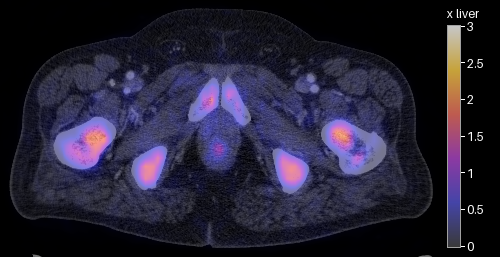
[18F]FDG PET/CT, transverse slice; fused image.
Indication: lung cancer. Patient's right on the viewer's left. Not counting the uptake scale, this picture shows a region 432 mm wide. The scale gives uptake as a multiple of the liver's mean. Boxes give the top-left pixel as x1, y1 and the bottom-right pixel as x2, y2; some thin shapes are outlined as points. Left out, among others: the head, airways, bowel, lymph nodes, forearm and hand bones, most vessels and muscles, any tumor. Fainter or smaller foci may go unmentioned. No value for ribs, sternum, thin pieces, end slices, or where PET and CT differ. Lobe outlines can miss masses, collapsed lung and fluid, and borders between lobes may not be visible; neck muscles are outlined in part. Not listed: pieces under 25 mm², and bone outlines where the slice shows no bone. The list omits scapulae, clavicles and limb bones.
The slice passes through the pelvis.
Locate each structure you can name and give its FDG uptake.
Left gluteus maximus, x1=235 y1=173 x2=397 y2=228, mean uptake 0.1 times the liver's. Right gluteus maximus x1=40 y1=167 x2=193 y2=220: mean uptake 0.1 times the liver's. The left iliopsoas is at x1=322 y1=92 x2=345 y2=115, mean uptake 0.2 times the liver's. The right iliopsoas is at x1=95 y1=93 x2=119 y2=115, mean uptake 0.2 times the liver's. Left hip bone, x1=272 y1=149 x2=308 y2=192 and x1=221 y1=76 x2=250 y2=126, mean uptake 1.1 times the liver's. The right hip bone is at x1=132 y1=145 x2=167 y2=189 and x1=189 y1=78 x2=217 y2=121, mean uptake 1.1 times the liver's.